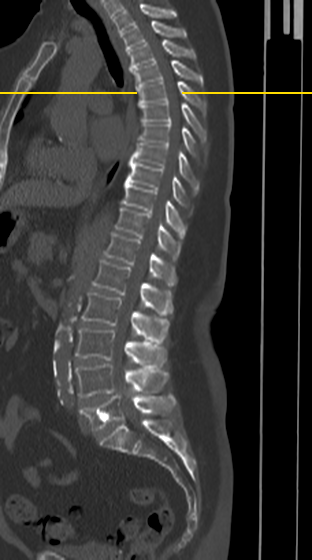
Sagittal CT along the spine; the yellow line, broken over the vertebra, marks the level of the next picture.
The slice is at T5.
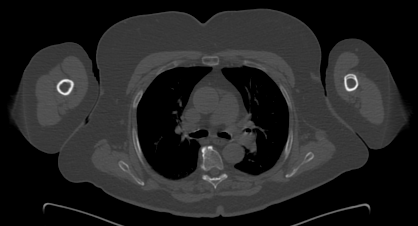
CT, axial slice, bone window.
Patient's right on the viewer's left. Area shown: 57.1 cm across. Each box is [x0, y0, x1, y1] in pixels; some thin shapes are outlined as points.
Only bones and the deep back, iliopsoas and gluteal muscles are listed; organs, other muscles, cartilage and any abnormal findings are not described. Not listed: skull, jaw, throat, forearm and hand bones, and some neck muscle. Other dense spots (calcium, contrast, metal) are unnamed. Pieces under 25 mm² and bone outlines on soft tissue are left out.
| Structure | Location |
|---|---|
| T5 vertebra | [202, 151, 222, 169] and [202, 174, 226, 187] |
| left 3rd rib | [256, 65, 264, 70] |
| left 4th rib | [280, 85, 290, 107] |
| left 5th rib | [285, 130, 292, 158] |
| right 3rd rib | [172, 62, 176, 65] |
| right 4th rib | [133, 90, 142, 107] |
| right 5th rib | [133, 128, 143, 164] |
| sternum | [202, 56, 218, 65] |
| left humerus | [344, 73, 358, 91] |
| right humerus | [56, 79, 74, 95] |
| left scapula | [286, 152, 313, 176] |
| right scapula | [119, 161, 143, 184] |
| left deep back muscles | [219, 179, 244, 190] |
| right deep back muscles | [187, 181, 212, 192] |